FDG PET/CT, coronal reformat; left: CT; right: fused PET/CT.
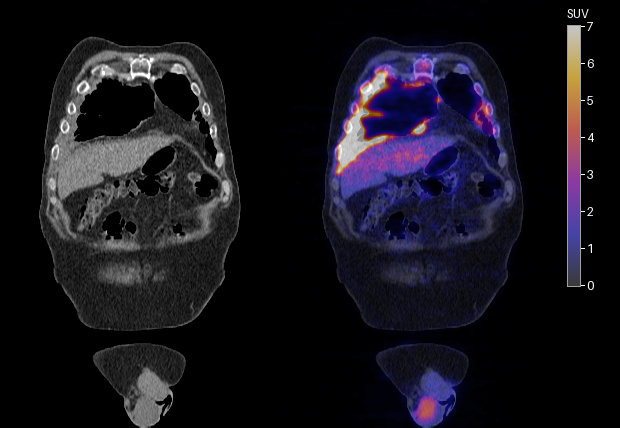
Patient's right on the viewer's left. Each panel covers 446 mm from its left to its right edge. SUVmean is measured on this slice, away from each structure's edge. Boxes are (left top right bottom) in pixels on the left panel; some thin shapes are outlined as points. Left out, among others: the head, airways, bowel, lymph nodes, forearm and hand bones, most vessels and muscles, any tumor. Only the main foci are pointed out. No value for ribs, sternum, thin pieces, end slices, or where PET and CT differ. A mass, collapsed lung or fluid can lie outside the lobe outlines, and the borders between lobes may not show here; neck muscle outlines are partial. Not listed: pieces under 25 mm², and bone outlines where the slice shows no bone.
The plane lies in the front part of the trunk.
Structures:
Liver: (57 137 171 198); SUVmean 2.2
Left upper lobe: (154 75 196 119) and (205 137 215 155) and (198 116 208 132); SUVmean 0.4
Stomach: (140 146 175 174); SUVmean 0.9
Sternum: (130 56 149 78)
Right ribs: (92 68 98 72) and (77 83 88 91) and (68 103 74 114) and (61 122 69 132) and (52 145 58 157)
Left ribs: (190 84 198 95) and (202 103 208 114) and (209 126 215 136)
An area of increased uptake lies in the chest, right of the midline, next to the liver, covering (53 69 110 174); peak above SUV 7, the top of the scale. A focus of increased uptake lies in the chest, near the midline, at (127 118 145 134); peak above SUV 7, the top of the scale. There is a focus of increased uptake in the left lung field, in or next to the left upper lobe (peak SUV 5.4 in this picture), at (152 98 157 102). A focus of increased uptake lies in the chest, near the midline, at (120 81 140 87); peak SUV 4.7 in this picture. There is a focus of increased uptake in the chest, left of the midline, next to a left rib and the left upper lobe (peak SUV 4.5 in this picture), at (196 101 205 115). Focal uptake in the region below the hip bones, near the midline, at (139 407 147 414): peak SUV 4.4 in this picture.